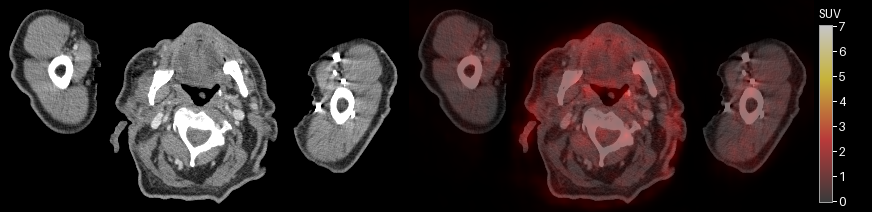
[18F]FDG PET/CT, axial slice; left: CT; right: fused PET/CT.
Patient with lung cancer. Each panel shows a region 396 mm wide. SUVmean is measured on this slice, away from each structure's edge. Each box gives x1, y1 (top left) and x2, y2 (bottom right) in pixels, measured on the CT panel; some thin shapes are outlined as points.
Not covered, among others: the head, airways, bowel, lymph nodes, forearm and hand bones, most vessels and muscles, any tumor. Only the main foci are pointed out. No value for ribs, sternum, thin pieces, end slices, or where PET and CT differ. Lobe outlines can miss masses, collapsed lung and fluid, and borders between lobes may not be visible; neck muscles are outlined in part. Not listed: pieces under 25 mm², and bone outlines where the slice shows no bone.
Level of the upper cervical spine.
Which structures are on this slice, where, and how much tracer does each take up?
Anatomy and uptake:
Left humerus: x1=330 y1=82 x2=353 y2=124; SUVmean 0.8
Right humerus: x1=49 y1=55 x2=72 y2=88; SUVmean 0.9
Cervical vertebra: outline 181,108 194,114 206,114 216,130 222,129 224,120 230,125 230,129 220,133 223,142 197,153 193,157 193,166 187,143 174,122; SUVmean 0.8